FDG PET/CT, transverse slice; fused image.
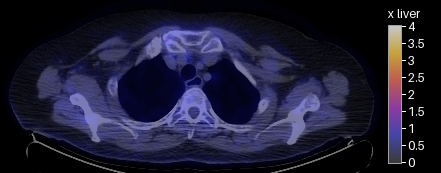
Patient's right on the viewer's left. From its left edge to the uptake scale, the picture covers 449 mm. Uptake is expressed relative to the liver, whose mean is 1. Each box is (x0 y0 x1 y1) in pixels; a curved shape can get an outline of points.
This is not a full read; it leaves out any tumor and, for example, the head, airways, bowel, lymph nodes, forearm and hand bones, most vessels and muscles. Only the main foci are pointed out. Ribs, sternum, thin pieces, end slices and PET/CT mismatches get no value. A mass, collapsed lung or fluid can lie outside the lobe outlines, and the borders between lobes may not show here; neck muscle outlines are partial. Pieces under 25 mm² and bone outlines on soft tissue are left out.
Thoracic level.
Structures:
- Left upper lobe: (203 61 257 123); mean uptake 0.2 times the liver's
- Right upper lobe: (118 57 183 121); mean uptake 0.3 times the liver's
- Left deep back muscles: (196 123 216 140); mean uptake 0.5 times the liver's
- Right deep back muscles: (166 121 187 138); mean uptake 0.4 times the liver's
- Left clavicle: (201 36 224 52); mean uptake 0.5 times the liver's
- Right clavicle: (163 38 185 53)
- Left scapula: outline 310,93 318,98 319,106 315,111 304,113 302,119 305,129 293,143 289,143 291,124 288,121 278,122; mean uptake 0.5 times the liver's
- Right scapula: outline 75,92 83,94 96,111 118,121 131,131 116,123 102,122 96,128 98,140 93,140 83,109 70,100 71,94; mean uptake 0.6 times the liver's
- Sternum: (168 31 209 46)
- Vertebrae (parts of two levels): (182 88 206 104) and (168 104 216 127) and (188 129 193 138)
- Right ribs: (143 41 158 58) and (109 80 117 95) and (126 117 165 129)
- Left ribs: (235 61 254 85) and (258 100 267 113) and (221 121 246 130)